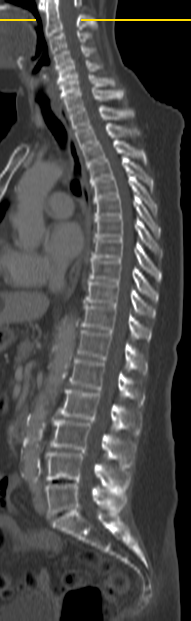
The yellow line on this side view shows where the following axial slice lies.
The line runs through the body of C2.
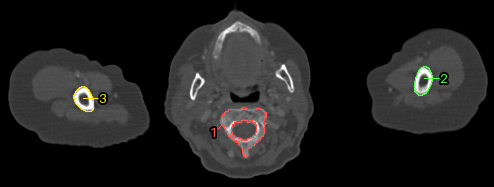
Axial CT, bone window.
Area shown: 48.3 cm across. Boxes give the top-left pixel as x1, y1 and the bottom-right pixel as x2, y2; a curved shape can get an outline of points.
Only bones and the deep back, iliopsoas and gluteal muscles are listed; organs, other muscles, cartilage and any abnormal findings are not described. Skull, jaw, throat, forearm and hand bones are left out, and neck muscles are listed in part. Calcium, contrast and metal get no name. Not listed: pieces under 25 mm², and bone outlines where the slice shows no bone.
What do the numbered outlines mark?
1: C2 vertebra
2: left humerus
3: right humerus